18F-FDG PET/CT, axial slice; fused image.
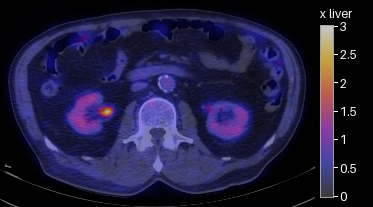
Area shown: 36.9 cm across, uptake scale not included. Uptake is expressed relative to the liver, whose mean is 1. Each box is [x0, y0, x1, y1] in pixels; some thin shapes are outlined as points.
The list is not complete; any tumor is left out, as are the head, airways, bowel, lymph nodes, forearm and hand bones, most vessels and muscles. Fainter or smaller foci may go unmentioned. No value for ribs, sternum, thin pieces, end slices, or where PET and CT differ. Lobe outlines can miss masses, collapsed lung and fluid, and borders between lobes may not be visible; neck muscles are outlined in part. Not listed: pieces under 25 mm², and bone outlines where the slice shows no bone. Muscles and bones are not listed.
Abdominal level.
On this slice:
Left kidney: [206, 102, 247, 139]; about 1.0 x liver
Right kidney: [68, 93, 103, 134]; about 1.1 x liver
Aorta: [157, 75, 174, 92]; about 0.8 x liver
IVC: [131, 83, 146, 91]
Increased uptake in or close to the right kidney lies at [103, 108, 110, 114]; peak above the display maximum of 3 x liver.